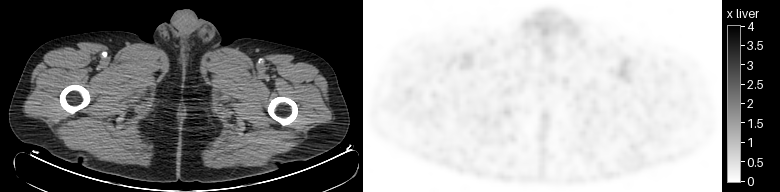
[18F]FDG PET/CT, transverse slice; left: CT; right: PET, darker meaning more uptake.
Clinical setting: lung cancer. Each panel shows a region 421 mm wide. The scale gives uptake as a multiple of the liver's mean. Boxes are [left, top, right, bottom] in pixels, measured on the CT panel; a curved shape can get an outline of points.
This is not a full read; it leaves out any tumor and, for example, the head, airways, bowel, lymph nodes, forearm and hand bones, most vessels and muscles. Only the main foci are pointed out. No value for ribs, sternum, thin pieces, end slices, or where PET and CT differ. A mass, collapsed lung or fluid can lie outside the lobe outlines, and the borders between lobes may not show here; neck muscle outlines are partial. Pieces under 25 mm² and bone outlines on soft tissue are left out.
Level of the upper thighs, below the pelvic bones.
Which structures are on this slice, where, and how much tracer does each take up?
Left gluteus maximus, [205, 131, 293, 166], mean uptake 0.2 times the liver's. Right gluteus maximus, [60, 120, 150, 163], mean uptake 0.2 times the liver's. Left femur [267, 97, 297, 125]: mean uptake 0.2 times the liver's. Right femur [60, 84, 90, 112]: mean uptake 0.3 times the liver's.